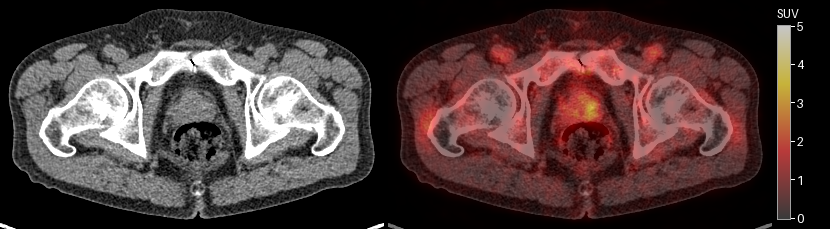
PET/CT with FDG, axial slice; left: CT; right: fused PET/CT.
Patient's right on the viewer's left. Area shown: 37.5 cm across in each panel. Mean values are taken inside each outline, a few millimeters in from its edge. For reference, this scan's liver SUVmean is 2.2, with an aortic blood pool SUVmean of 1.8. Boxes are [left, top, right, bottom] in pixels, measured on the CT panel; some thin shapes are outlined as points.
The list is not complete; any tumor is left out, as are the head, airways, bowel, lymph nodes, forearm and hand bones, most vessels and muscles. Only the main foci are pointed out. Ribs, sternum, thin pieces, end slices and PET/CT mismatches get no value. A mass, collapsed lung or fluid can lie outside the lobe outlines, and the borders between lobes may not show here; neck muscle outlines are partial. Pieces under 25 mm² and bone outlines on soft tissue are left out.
Pelvis.
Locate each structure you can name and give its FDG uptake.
Outlined structures:
- Left femoral artery: [268, 46, 276, 56]
- Right femoral artery: [103, 44, 114, 56]
- Left femoral vein: [254, 47, 268, 62]
- Right femoral vein: [112, 49, 127, 60]
- Left gluteus maximus: [214, 149, 354, 203]; SUVmean 0.5
- Right gluteus maximus: [40, 155, 179, 205]; SUVmean 0.5
- Left iliopsoas: [278, 50, 317, 91]; SUVmean 0.8
- Right iliopsoas: [74, 54, 100, 74]; SUVmean 0.7
- Left acetabulum, ischium and pubic bone: outline 220,49 225,50 238,66 264,77 254,94 254,106 257,110 259,106 271,120 288,129 284,136 248,159 245,156 246,84 238,79 225,85 194,68 195,55; SUVmean 1.2
- Right acetabulum, ischium and pubic bone: outline 160,50 185,52 191,63 164,83 146,83 140,87 143,157 106,139 101,132 127,115 134,105 131,92 118,77 144,67; SUVmean 1.1
- Left femur: [257, 76, 344, 155]; SUVmean 0.6
- Right femur: [39, 77, 127, 157]; SUVmean 0.6